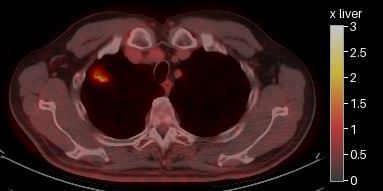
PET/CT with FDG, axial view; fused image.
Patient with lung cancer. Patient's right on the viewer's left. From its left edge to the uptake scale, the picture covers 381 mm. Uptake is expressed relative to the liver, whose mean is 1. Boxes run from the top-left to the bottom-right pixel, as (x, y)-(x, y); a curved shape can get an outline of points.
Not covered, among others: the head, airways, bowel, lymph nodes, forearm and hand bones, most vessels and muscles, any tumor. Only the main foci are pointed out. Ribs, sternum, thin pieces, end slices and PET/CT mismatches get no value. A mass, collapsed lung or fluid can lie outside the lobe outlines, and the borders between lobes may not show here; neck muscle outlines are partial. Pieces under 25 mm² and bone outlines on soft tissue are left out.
The slice passes through the chest.
Structures:
- Left upper lobe: (170, 50)-(247, 135); mean uptake 0.2 times the liver's
- Right upper lobe: (82, 54)-(163, 137); mean uptake 0.2 times the liver's
- Left deep back muscles: (168, 144)-(192, 160); mean uptake 0.4 times the liver's
- Right deep back muscles: (136, 144)-(159, 160); mean uptake 0.3 times the liver's
- Left clavicle: (171, 28)-(197, 48); mean uptake 0.3 times the liver's
- Right clavicle: (126, 28)-(152, 48); mean uptake 0.4 times the liver's
- Left scapula: outline (284, 106) (287, 113) (277, 115) (268, 130) (249, 150) (252, 160) (246, 162) (232, 157) (219, 164) (220, 154) (234, 154) (250, 146) (268, 127) (273, 108)
- Right scapula: outline (40, 100) (54, 103) (57, 123) (77, 143) (88, 148) (101, 146) (107, 159) (92, 153) (76, 158) (69, 156) (67, 152) (73, 146) (71, 140) (56, 125) (52, 113) (40, 107)
- Vertebrae (parts of two levels): (150, 98)-(174, 124) and outline (153, 128) (161, 139) (151, 141) (140, 149) (137, 149) (135, 146) (139, 141) (147, 137) and (164, 128)-(190, 145) and (158, 140)-(168, 150); mean uptake 0.5 times the liver's
- Right ribs: (98, 39)-(119, 58) and (73, 74)-(84, 88) and (77, 102)-(86, 119) and outline (147, 127) (147, 133) (144, 137) (127, 145) (109, 145) (101, 138) (101, 135) (117, 139) (132, 138)
- Left ribs: (203, 39)-(225, 54) and (241, 63)-(252, 77) and (248, 92)-(256, 109) and (177, 125)-(194, 140) and (219, 126)-(240, 141)
Focal uptake in the right lung field, in or next to the right upper lobe, at (94, 72)-(104, 80): peak uptake 1.7 times the liver's mean.